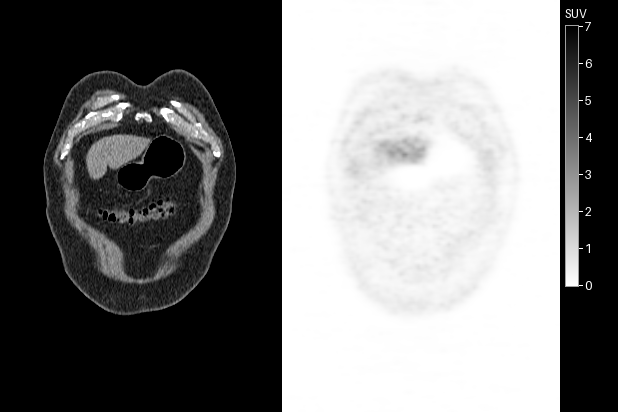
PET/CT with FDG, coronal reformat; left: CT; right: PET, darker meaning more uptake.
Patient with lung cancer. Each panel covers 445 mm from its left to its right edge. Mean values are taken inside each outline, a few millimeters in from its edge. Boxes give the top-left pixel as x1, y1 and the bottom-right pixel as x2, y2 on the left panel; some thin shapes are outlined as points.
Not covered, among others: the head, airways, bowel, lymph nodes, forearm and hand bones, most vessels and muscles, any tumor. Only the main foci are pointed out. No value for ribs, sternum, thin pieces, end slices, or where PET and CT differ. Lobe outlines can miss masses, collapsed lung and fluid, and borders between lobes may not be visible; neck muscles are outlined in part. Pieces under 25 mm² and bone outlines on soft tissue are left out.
The plane lies in the front part of the trunk.
Liver x1=85 y1=135 x2=150 y2=179: SUVmean about 1.6. Stomach, x1=116 y1=135 x2=185 y2=190, SUVmean about 0.1. The sternum is at x1=137 y1=112 x2=146 y2=115.